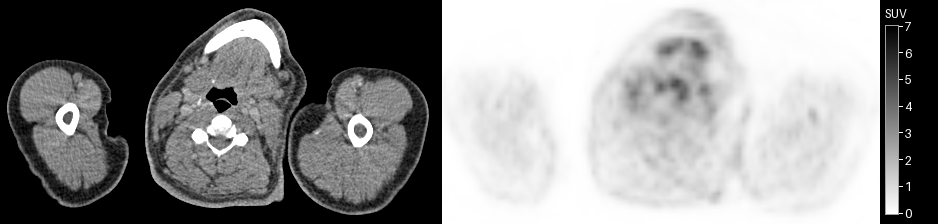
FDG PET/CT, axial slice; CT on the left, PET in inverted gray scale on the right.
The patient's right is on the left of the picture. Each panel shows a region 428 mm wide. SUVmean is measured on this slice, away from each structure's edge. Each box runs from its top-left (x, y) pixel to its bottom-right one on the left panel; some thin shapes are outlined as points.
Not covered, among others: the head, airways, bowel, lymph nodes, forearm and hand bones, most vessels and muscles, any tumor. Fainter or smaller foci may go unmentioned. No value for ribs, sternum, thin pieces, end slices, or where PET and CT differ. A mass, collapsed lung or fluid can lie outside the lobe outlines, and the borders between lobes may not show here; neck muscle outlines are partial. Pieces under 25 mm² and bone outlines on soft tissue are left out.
Level of the middle cervical spine.
Anatomy and uptake:
- Left humerus: (348, 115) to (372, 147); SUVmean about 1.0
- Right humerus: (56, 103) to (78, 135); SUVmean about 0.9
- Cervical vertebrae (parts of two levels): (212, 115) to (231, 126) and (209, 127) to (214, 134) and (227, 127) to (234, 136) and (192, 129) to (206, 142) and (209, 134) to (246, 156)
Focal uptake at the level of the middle of the neck, left of the midline, in front of the spine, at (212, 75) to (248, 105): peak SUV 4.8 in this picture. A focus of increased uptake lies at the level of the middle of the neck, over 4 cm in front of the spine, left of the midline, at (246, 40) to (265, 61); peak SUV 4.4 in this picture. A focus of increased uptake lies at the level of the middle of the neck, over 4 cm in front of the spine, near the midline, at (216, 39) to (241, 55); peak SUV 4.2 in this picture. A focus of increased uptake lies at the level of the middle of the neck, right of the midline, in front of the spine, at (185, 81) to (198, 106); peak SUV 3.7 in this picture. Focal uptake at the level of the middle of the neck, far left of the midline, at (257, 84) to (267, 96): peak SUV 3.7 in this picture. A focus of increased uptake lies at the level of the middle of the neck, over 4 cm in front of the spine, left of the midline, at (250, 66) to (255, 73); peak SUV 2.9 in this picture.